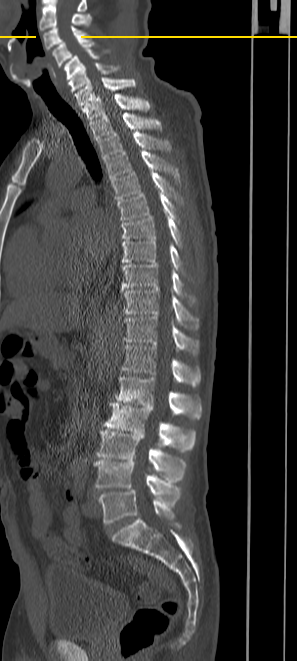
The yellow line on this side view shows where the following axial slice lies.
The line crosses the C3 vertebral body.
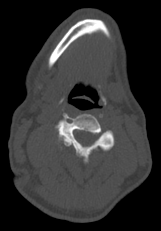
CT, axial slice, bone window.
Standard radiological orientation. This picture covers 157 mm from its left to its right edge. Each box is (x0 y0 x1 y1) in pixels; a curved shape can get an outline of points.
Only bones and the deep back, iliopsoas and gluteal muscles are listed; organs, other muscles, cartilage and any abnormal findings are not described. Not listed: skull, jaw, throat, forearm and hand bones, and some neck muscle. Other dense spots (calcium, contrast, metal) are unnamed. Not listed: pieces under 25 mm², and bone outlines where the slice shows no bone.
| Structure | Location |
|---|---|
| C3 vertebra | outline 64,113 70,118 86,113 99,123 99,132 72,130 72,136 81,146 92,146 100,138 112,145 108,149 99,145 90,149 86,162 74,146 66,145 58,137 55,126 63,119 |
| part of C4 | (101 132 112 143) |